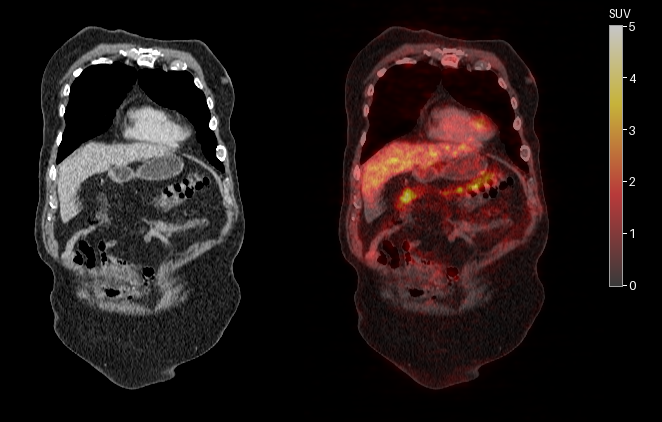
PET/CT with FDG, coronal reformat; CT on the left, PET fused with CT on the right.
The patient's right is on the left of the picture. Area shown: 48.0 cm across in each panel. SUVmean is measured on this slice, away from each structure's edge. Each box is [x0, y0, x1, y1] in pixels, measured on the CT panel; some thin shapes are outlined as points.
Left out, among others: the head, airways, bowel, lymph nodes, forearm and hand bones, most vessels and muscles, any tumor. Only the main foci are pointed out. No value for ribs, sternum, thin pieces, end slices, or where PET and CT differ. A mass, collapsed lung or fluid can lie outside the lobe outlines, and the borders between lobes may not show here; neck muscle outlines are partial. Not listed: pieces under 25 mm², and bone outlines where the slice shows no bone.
The plane lies in the front part of the trunk.
Structures:
- Liver: outline 89,143 102,143 107,146 136,143 158,144 167,148 169,153 146,158 145,160 144,158 133,160 126,166 112,164 104,172 93,173 76,188 75,202 79,203 76,213 69,220 63,222 59,213 57,171 63,159 73,152 78,152; SUVmean 2.1
- Right lower lobe: [56, 158, 62, 162]
- Right middle lobe: [57, 94, 122, 157]; SUVmean 0.2
- Left upper lobe: outline 141,69 160,69 166,73 167,71 187,71 191,75 194,85 201,90 208,109 208,128 215,137 215,158 222,163 223,172 205,157 196,128 188,119 188,116 179,112 176,108 159,104 149,97 141,87 138,76; SUVmean 0.2
- Right upper lobe: [70, 62, 136, 95]; SUVmean 0.3
- Stomach: [108, 154, 183, 183]; SUVmean 1.2
- Myocardium: [177, 120, 191, 140]
- Right ventricle: [126, 101, 183, 147]; SUVmean 1.2
- Sternum: [135, 49, 156, 67]
- Right ribs: [91, 58, 108, 63] and [73, 68, 81, 76] and [63, 84, 69, 95] and [60, 105, 64, 115] and [56, 133, 61, 145] and [49, 165, 54, 179]
- Left ribs: [184, 64, 186, 68] and [195, 79, 201, 87] and [207, 98, 212, 108] and [209, 116, 215, 128] and [220, 146, 225, 155]